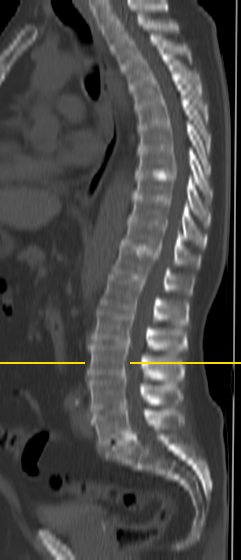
The yellow line on this side view shows where the following axial slice lies.
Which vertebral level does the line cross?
The line runs through the body of L3.
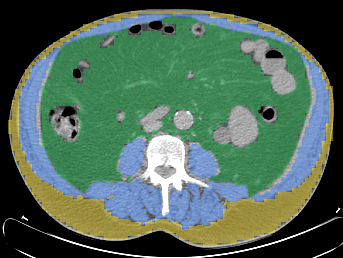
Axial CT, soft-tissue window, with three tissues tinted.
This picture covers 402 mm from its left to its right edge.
Cross-sectional areas at the third lumbar vertebra:
Green: visceral fat, 392 cm²
Yellow: subcutaneous fat, 140 cm²
Blue: skeletal muscle, 176 cm²